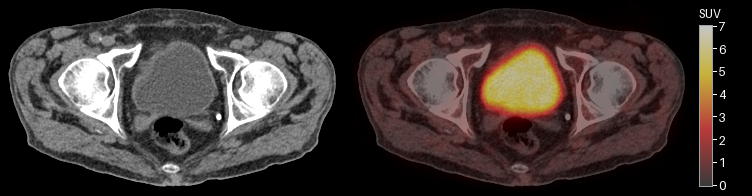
18F-FDG PET/CT, transverse slice; left: CT; right: fused PET/CT.
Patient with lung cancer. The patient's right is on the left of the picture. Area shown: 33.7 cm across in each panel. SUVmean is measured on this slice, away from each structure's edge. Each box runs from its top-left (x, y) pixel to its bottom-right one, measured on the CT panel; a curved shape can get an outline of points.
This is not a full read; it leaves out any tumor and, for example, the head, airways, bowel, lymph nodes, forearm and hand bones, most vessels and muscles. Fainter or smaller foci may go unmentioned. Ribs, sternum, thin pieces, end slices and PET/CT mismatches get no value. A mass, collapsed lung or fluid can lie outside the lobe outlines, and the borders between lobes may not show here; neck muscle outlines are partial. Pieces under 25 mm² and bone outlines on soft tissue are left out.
Pelvic level.
Structures:
- Urinary bladder: (132, 41) to (216, 114); peak SUV 6.4 in this picture
- Left external iliac or femoral artery: (242, 36) to (254, 45)
- Right femoral artery: (90, 33) to (101, 42)
- Left external iliac or femoral vein: (230, 39) to (243, 49)
- Right femoral vein: (102, 36) to (114, 45)
- Left gluteus maximus: outline (309, 119) (315, 122) (314, 130) (298, 146) (217, 169) (198, 169) (199, 160) (233, 143) (248, 142) (282, 126); SUVmean 0.5
- Right gluteus maximus: outline (32, 117) (69, 126) (118, 150) (134, 154) (148, 165) (149, 172) (135, 172) (77, 150) (48, 146) (30, 127); SUVmean 0.5
- Left gluteus medius: (293, 77) to (326, 119); SUVmean 0.6
- Right gluteus medius: (15, 70) to (43, 113); SUVmean 0.5
- Left gluteus minimus: outline (301, 66) (306, 66) (308, 70) (305, 95) (291, 109) (284, 110) (282, 108) (301, 81)
- Right gluteus minimus: (35, 71) to (54, 104)
- Left iliopsoas: (253, 40) to (281, 58); SUVmean 0.6
- Right iliopsoas: (62, 39) to (91, 52); SUVmean 0.6
- Left hip bone around the acetabulum: outline (207, 46) (215, 51) (240, 54) (248, 60) (248, 65) (234, 74) (232, 89) (238, 96) (238, 91) (245, 100) (268, 110) (260, 118) (236, 125) (226, 135) (224, 130) (229, 121) (227, 83) (224, 74) (210, 62) (205, 50); SUVmean 0.7
- Right hip bone around the acetabulum: outline (139, 43) (141, 49) (137, 59) (118, 79) (117, 121) (121, 130) (116, 133) (106, 122) (87, 115) (81, 108) (85, 103) (97, 102) (107, 88) (112, 87) (112, 70) (107, 67) (107, 72) (96, 61) (99, 54) (129, 50); SUVmean 0.7
- Coccyx or lowest sacrum: (162, 163) to (178, 172)
- Left femur: (238, 60) to (287, 109); SUVmean 0.3
- Right femur: (58, 58) to (109, 107); SUVmean 0.3